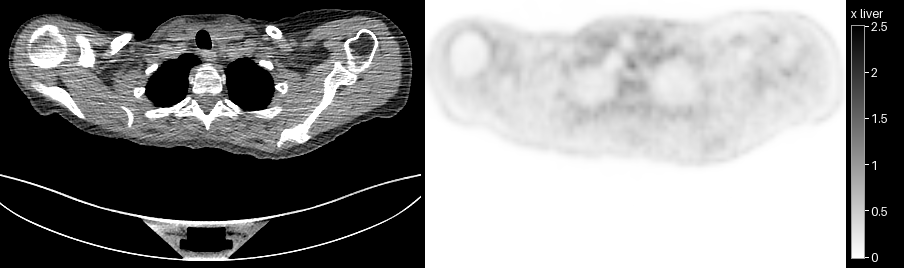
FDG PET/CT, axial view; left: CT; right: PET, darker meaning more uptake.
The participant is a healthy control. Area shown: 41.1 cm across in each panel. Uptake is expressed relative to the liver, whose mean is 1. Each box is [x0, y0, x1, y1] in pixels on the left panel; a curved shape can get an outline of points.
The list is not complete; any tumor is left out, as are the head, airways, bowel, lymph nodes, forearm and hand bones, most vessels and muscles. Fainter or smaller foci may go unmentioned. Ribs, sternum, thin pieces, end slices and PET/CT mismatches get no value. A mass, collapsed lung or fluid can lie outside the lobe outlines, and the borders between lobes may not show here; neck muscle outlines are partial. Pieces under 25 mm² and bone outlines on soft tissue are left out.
Level of the thoracic inlet.
Outlined structures:
Left upper lobe: [228, 60, 271, 106]; mean uptake 0.2 times the liver's
Right upper lobe: [148, 55, 194, 105]; mean uptake 0.2 times the liver's
Left thyroid lobe: [203, 25, 221, 42]
Right thyroid lobe: [187, 25, 202, 38]
Left deep back muscles: [211, 118, 238, 137]; mean uptake 0.4 times the liver's
Right deep back muscles: [176, 116, 203, 137]; mean uptake 0.3 times the liver's
Left clavicle: [266, 26, 281, 39]
Right clavicle: [109, 34, 131, 54]
Left humerus: [343, 29, 377, 74]; mean uptake 0.3 times the liver's
Right humerus: [28, 25, 66, 70]; mean uptake 0.2 times the liver's
Left scapula: outline 338,61 356,75 355,80 337,87 332,101 311,125 306,139 286,140 280,144 282,131 302,124 309,116 299,114 311,113 313,111 309,110 320,101 323,81; mean uptake 0.5 times the liver's
Right scapula: [63, 35, 95, 72] and outline 37,82 66,91 83,116 80,117 62,102 40,90 and [126, 110, 131, 123]; mean uptake 0.5 times the liver's
Vertebrae (parts of three levels): [198, 64, 213, 69] and [193, 73, 221, 94] and outline 193,101 197,102 204,115 209,115 218,101 235,115 216,115 207,127 197,115 176,115; mean uptake 0.8 times the liver's
Right ribs: [145, 64, 157, 74] and [134, 87, 144, 97] and [145, 96, 191, 117]
Left ribs: [259, 61, 272, 69] and [276, 82, 286, 92] and [223, 99, 237, 110] and [247, 107, 280, 117]